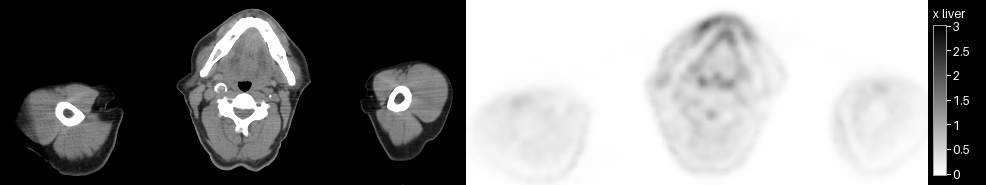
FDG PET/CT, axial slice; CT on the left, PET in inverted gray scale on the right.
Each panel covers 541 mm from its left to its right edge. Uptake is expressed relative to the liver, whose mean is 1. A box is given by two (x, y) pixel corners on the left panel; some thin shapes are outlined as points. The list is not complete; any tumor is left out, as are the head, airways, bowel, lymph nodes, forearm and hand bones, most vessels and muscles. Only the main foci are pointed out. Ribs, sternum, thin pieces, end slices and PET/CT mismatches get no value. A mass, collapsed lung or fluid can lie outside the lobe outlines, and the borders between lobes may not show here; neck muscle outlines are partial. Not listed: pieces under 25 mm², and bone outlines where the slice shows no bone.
Level of the middle cervical spine.
Left humerus, (388, 85)-(411, 111), mean uptake 0.4 times the liver's. Right humerus, (55, 102)-(82, 125), mean uptake 0.3 times the liver's. The cervical vertebra is at (217, 94)-(268, 135), mean uptake 0.3 times the liver's.
A focus of increased uptake lies at the level of the middle of the neck, over 4 cm in front of the spine, near the midline, at (233, 18)-(254, 31); peak uptake 1.9 times the liver's mean. There is a focus of increased uptake at the level of the middle of the neck, over 4 cm in front of the spine (peak uptake 1.5 times the liver's mean), at (255, 31)-(266, 40).